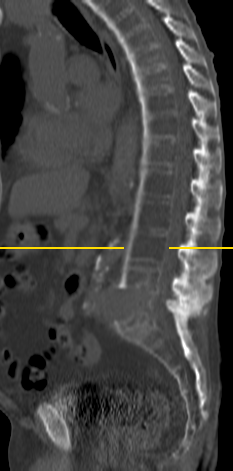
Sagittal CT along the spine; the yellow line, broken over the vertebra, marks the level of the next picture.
The line runs through the body of L3.
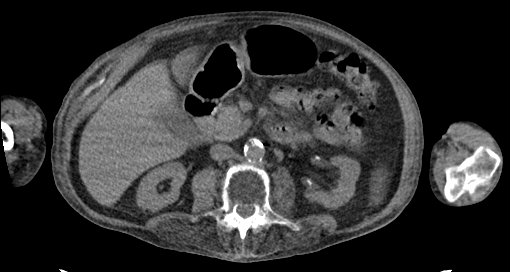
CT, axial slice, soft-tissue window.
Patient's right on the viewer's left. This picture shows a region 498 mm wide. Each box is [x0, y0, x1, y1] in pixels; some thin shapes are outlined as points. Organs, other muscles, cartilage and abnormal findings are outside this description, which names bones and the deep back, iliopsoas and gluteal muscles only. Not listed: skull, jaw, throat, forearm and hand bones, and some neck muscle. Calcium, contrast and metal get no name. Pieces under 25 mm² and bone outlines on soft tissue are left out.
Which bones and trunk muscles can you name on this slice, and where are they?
Labeled structures:
- Part of L2: [228, 222, 233, 227]
- L3: [204, 165, 297, 238]
- Left humerus: [445, 146, 499, 200]
- Right humerus: [1, 123, 13, 150]
- Left paraspinal muscles: [249, 228, 313, 256]
- Right paraspinal muscles: [167, 225, 237, 258]
- Left psoas muscle: [274, 169, 293, 211]
- Right psoas muscle: [192, 168, 216, 208]